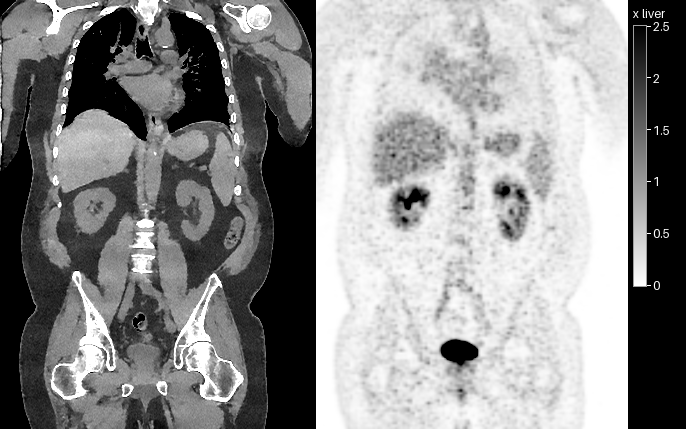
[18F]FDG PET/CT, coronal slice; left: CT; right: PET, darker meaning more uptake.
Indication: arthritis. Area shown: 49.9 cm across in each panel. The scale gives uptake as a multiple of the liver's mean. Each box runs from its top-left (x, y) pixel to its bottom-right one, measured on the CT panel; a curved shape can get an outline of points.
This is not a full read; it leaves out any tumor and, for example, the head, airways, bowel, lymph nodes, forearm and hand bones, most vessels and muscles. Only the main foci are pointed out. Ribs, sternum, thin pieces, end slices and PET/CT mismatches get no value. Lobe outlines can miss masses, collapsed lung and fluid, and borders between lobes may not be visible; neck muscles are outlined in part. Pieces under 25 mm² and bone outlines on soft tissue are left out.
The plane lies in the middle of the trunk.
| Structure | Location | Uptake |
|---|---|---|
| left adrenal gland | (172, 165) to (176, 167) | - |
| right adrenal gland | (121, 166) to (126, 172) | - |
| urinary bladder | (127, 341) to (159, 359) | peak over 2.5 x liver, where the scale ends |
| left kidney | (175, 179) to (214, 239) | mean uptake 1.5 times the liver's |
| right kidney | (73, 186) to (114, 232) | mean uptake 1.9 times the liver's |
| liver | (56, 109) to (134, 190) and (138, 141) to (143, 149) | here 1.0 times the whole liver's mean |
| left lower lobe | (168, 95) to (228, 130) | mean uptake 0.2 times the liver's |
| right lower lobe | (65, 75) to (146, 138) | mean uptake 0.2 times the liver's |
| right middle lobe | (82, 71) to (114, 85) | - |
| left upper lobe | (168, 13) to (228, 113) | mean uptake 0.3 times the liver's |
| right upper lobe | (73, 9) to (134, 74) | mean uptake 0.3 times the liver's |
| spleen | (210, 131) to (234, 204) | mean uptake 0.8 times the liver's |
| stomach | (166, 130) to (207, 160) | mean uptake 1.0 times the liver's |
| myocardium | (176, 95) to (180, 99) | - |
| left atrium | (129, 74) to (170, 108) | mean uptake 0.8 times the liver's |
| aorta | (144, 136) to (160, 199) and (155, 30) to (173, 45) | mean uptake 0.8 times the liver's |
| left iliac artery | (163, 303) to (167, 310) and (157, 291) to (160, 298) | - |
| left iliac vein | (139, 280) to (156, 297) and (165, 316) to (174, 332) | mean uptake 0.7 times the liver's |
| right iliac vein | (118, 280) to (133, 320) | mean uptake 0.9 times the liver's |
| portal and splenic vein | (202, 165) to (206, 168) | - |
| pulmonary artery | (110, 60) to (149, 74) and (161, 50) to (174, 64) | mean uptake 0.8 times the liver's |
| left gluteus medius | (213, 288) to (237, 353) | mean uptake 0.3 times the liver's |
| right gluteus medius | (48, 281) to (78, 365) | mean uptake 0.3 times the liver's |
| left gluteus minimus | outline (208, 303) (213, 306) (213, 328) (224, 345) (226, 354) (222, 354) (216, 341) (206, 332) (204, 314) | mean uptake 0.3 times the liver's |
| right gluteus minimus | outline (80, 303) (85, 314) (84, 333) (76, 347) (63, 362) (63, 355) (68, 349) (77, 327) (77, 321) (80, 318) | mean uptake 0.3 times the liver's |
| left iliopsoas | (158, 225) to (206, 325) | mean uptake 0.2 times the liver's |
| right iliopsoas | (82, 218) to (130, 320) | mean uptake 0.2 times the liver's |
| left ilium and acetabulum | outline (212, 273) (216, 274) (221, 285) (218, 285) (210, 294) (204, 313) (202, 325) (204, 332) (209, 335) (209, 344) (198, 343) (191, 348) (184, 348) (181, 353) (181, 367) (175, 367) (173, 360) (175, 340) (205, 292) (208, 278) | mean uptake 0.4 times the liver's |
| left inferior pubic (ischiopubic) ramus | (156, 380) to (167, 394) | mean uptake 0.3 times the liver's |
| right ilium and acetabulum | outline (74, 270) (78, 270) (81, 287) (98, 311) (106, 326) (106, 333) (111, 339) (114, 358) (114, 367) (111, 370) (107, 368) (105, 364) (107, 359) (103, 354) (94, 348) (82, 348) (79, 344) (79, 340) (86, 333) (87, 323) (85, 306) (79, 289) (72, 278) | mean uptake 0.4 times the liver's |
| right inferior pubic (ischiopubic) ramus | (121, 383) to (132, 395) | mean uptake 0.4 times the liver's |
| left femur | (185, 341) to (242, 400) | mean uptake 0.3 times the liver's |
| right femur | (51, 345) to (103, 398) | mean uptake 0.2 times the liver's |
| left humerus | (247, 4) to (270, 29) | mean uptake 0.2 times the liver's |
| left scapula | (224, 0) to (251, 32) | mean uptake 0.4 times the liver's |
| right scapula | outline (39, 0) (55, 0) (61, 8) (90, 5) (68, 10) (62, 15) (57, 26) (57, 32) (47, 33) (53, 14) (49, 5) | mean uptake 0.3 times the liver's |
| vertebrae (parts of five levels) | (138, 0) to (157, 7) and (138, 5) to (156, 22) and (136, 218) to (153, 225) and (131, 233) to (153, 247) and (132, 254) to (153, 272) | mean uptake 0.5 times the liver's |
| right ribs | (132, 5) to (136, 12) and (100, 6) to (118, 14) and (82, 21) to (92, 29) and (73, 40) to (79, 47) and (68, 55) to (74, 63) and (65, 73) to (70, 79) and (63, 89) to (67, 95) and (61, 104) to (64, 113) and (56, 125) to (60, 134) and (53, 148) to (56, 157) and (52, 175) to (57, 185) and (58, 203) to (60, 207) | - |
| left ribs | (186, 11) to (200, 19) and (206, 24) to (215, 30) and (216, 44) to (222, 50) and (221, 59) to (226, 68) and (225, 78) to (229, 84) and (229, 95) to (232, 103) and (230, 113) to (234, 122) and (235, 134) to (238, 144) and (235, 156) to (238, 165) and (235, 186) to (240, 194) | - |
Increased uptake in or close to the left kidney lies at (180, 186) to (193, 197), (189, 224) to (193, 229) and (200, 190) to (207, 198); brightest of these: peak over 2.5 x liver, where the scale ends. On PET there is increased uptake at (80, 188) to (110, 209) and (85, 216) to (90, 222), in or next to the right kidney (highest among them: peak over 2.5 x liver, where the scale ends). The bladder's area of uptake on PET is larger than its outline on the CT.